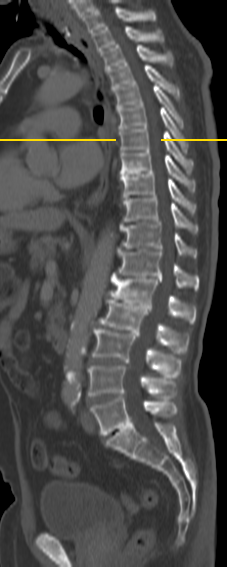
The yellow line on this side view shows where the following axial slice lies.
The line runs through the body of T7.
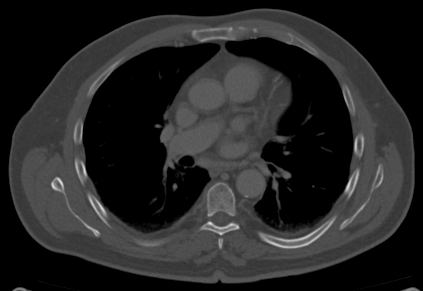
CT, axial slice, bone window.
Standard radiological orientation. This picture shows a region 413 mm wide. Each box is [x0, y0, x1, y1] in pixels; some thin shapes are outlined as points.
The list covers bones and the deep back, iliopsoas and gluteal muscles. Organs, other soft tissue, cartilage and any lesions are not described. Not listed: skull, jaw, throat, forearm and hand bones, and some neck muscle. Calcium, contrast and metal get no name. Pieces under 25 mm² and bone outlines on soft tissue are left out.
Anatomy:
Part of T6: [219, 238, 222, 247]
T7 vertebra: [206, 182, 235, 217] and [191, 221, 239, 235]
Left 4th rib: [286, 34, 316, 55]
Left 5th rib: [343, 85, 355, 115]
Left 6th rib: [354, 134, 362, 158]
Left 7th rib: [343, 170, 358, 200]
Left 8th rib: outline 333,218 321,235 304,246 276,246 258,234 262,232 274,238 298,239
Right 4th rib: [88, 62, 118, 95]
Right 5th rib: [74, 121, 82, 143]
Right 6th rib: [76, 159, 87, 184]
Right 7th rib: [88, 194, 110, 227]
Sternum: [193, 27, 233, 41]
Left scapula: outline 379,165 383,170 382,181 372,191 363,208 349,223 340,228 340,225 352,216 367,199
Right scapula: outline 55,177 62,181 71,209 88,225 96,229 98,235 95,235 71,212 64,195 51,186
Left deep back muscles: [226, 233, 264, 257]
Right deep back muscles: [171, 231, 215, 255]